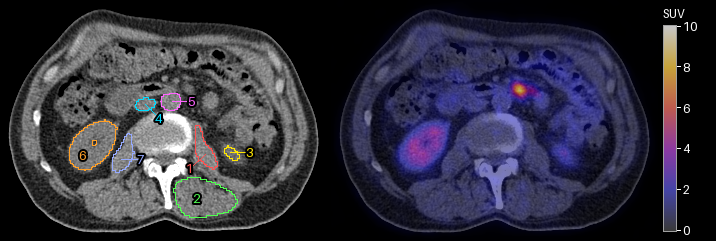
[18F]FDG PET/CT, transverse slice; CT on the left, PET fused with CT on the right.
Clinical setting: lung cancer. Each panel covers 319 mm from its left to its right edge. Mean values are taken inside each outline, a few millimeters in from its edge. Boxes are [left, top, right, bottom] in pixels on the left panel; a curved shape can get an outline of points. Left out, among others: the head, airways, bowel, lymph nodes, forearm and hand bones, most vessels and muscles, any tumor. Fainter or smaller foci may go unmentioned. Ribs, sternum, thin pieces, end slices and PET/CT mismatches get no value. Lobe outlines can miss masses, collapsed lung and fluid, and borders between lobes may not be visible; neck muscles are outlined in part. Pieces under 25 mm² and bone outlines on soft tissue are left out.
Abdominal level.
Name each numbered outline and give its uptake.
1: left psoas muscle, mean SUV 0.9
2: left paraspinal muscles, mean SUV 0.8
3: left kidney
4: IVC
5: aorta, mean SUV 1.5
6: right kidney, mean SUV 3.3
7: right psoas muscle, mean SUV 0.9
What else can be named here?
Right paraspinal muscles: [89, 179, 160, 218]; mean SUV 0.8
Vertebrae (parts of two levels): outline 161,113 180,114 188,122 191,138 179,152 164,148 170,144 183,144 187,138 186,133 179,124 153,118 and [176, 157, 186, 175] and [143, 159, 151, 170] and [149, 164, 179, 207]; mean SUV 1.5
Right ribs: [33, 111, 38, 123] and [41, 162, 49, 170]
On PET there is increased uptake at [80, 141, 94, 156] and [100, 130, 107, 134], in or next to the right kidney (brightest of these: SUV up to 4.4 here).
There is also increased uptake at [181, 83, 202, 96] (SUV up to 8.8 here), outside the named organs.